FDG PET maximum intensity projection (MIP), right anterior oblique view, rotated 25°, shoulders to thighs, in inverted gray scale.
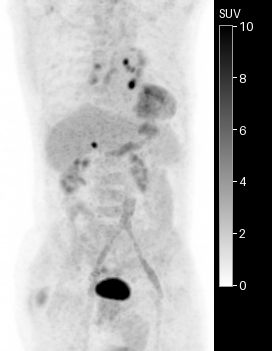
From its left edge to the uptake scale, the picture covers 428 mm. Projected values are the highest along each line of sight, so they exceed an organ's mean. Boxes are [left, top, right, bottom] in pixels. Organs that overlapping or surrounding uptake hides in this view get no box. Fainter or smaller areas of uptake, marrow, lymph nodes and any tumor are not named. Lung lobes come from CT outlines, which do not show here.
[{"structure": "heart", "location": "[100, 76, 178, 126]", "uptake": "SUV up to 7.6 here"}, {"structure": "liver", "location": "[42, 102, 158, 179]", "uptake": "around SUV 3.0 as projected"}, {"structure": "stomach with its contents", "location": "[105, 120, 163, 165]", "uptake": "SUV up to 5.7 here"}, {"structure": "left kidney", "location": "[123, 143, 152, 194]", "uptake": "SUV up to 5.5 here"}, {"structure": "right kidney", "location": "[56, 149, 95, 195]", "uptake": "SUV up to 6.1 here"}, {"structure": "bladder", "location": "[91, 274, 133, 302]", "uptake": "peak above the display maximum of SUV 10"}]
Focal uptake in the chest, left of the midline, at [126, 67, 142, 90]: peak above the display maximum of SUV 10. Focal uptake in the chest, left of the midline, at [121, 56, 131, 72]: peak above the display maximum of SUV 10. There is a focus of increased uptake in the chest, right of the midline (SUV up to 5.8 here), at [92, 62, 101, 69]. There is a focus of increased uptake in the right lung field, in or next to the middle lobe of the right lung (SUV up to 5.1 here), at [88, 74, 98, 85]. A focus of increased uptake lies in the chest, near the midline, at [103, 67, 117, 80]; SUV up to 4.4 here. A focus of increased uptake lies in the chest, left of the midline, at [138, 58, 145, 66]; SUV up to 4.3 here.
Further areas of uptake project over the abdomen or pelvis at [90, 141, 98, 149] and [99, 266, 108, 273]; highest among them: peak above the display maximum of SUV 10.